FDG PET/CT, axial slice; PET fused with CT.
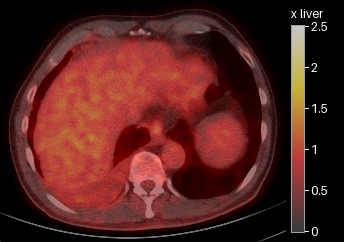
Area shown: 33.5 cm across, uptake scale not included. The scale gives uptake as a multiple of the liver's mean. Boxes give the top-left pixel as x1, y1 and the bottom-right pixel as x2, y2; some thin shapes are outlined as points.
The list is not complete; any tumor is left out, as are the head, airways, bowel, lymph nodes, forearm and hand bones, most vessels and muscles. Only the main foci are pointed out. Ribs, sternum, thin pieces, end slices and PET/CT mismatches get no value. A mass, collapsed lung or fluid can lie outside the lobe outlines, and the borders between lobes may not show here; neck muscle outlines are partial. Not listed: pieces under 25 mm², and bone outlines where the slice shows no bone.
Lower chest and upper abdomen.
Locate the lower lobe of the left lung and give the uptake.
Outline 230,59 238,60 243,65 247,71 247,82 255,83 259,95 260,138 255,160 232,190 209,197 190,197 181,192 172,181 187,160 184,147 170,137 180,121 186,127 194,156 208,169 224,171 233,168 247,156 251,146 248,112 235,89 227,86 220,95 211,95 213,88 221,86 221,80 227,72 227,60; about 0.3 x liver.
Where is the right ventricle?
At x1=167 y1=61 x2=196 y2=88.
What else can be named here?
Spleen: x1=195 y1=112 x2=244 y2=165; about 0.9 x liver
Left paraspinal muscles: x1=153 y1=197 x2=199 y2=217; about 0.3 x liver
Right ribs: x1=27 y1=86 x2=35 y2=102 and x1=22 y1=116 x2=27 y2=132 and x1=27 y1=148 x2=33 y2=170 and x1=125 y1=184 x2=128 y2=192 and x1=47 y1=194 x2=73 y2=212
Upper lobe of the left lung: outline 212,32 221,34 242,57 251,73 253,83 248,82 248,71 235,58 226,60 226,72 220,82 219,64 216,59 215,41 213,40
Vertebrae (parts of two levels): x1=129 y1=152 x2=164 y2=193 and x1=144 y1=197 x2=152 y2=217
Heart muscle: x1=186 y1=67 x2=210 y2=98
Right paraspinal muscles: x1=106 y1=198 x2=144 y2=219; about 0.4 x liver
Liver: x1=33 y1=41 x2=171 y2=190; mean uptake on this slice 1.0 times the whole liver's mean
Left ribs: x1=240 y1=49 x2=253 y2=67 and x1=259 y1=88 x2=266 y2=104 and x1=261 y1=122 x2=266 y2=140 and x1=239 y1=165 x2=256 y2=189 and x1=166 y1=179 x2=180 y2=196
IVC: x1=117 y1=105 x2=141 y2=124; about 0.8 x liver
Aorta: x1=162 y1=141 x2=184 y2=169; about 0.8 x liver
Lower lobe of the right lung: x1=114 y1=127 x2=148 y2=166 and outline 69,52 65,63 51,78 38,101 34,112 30,145 28,128 30,115 35,109 35,93 47,75 64,60